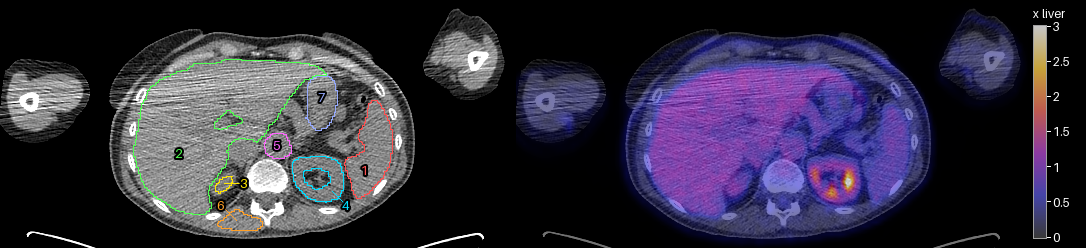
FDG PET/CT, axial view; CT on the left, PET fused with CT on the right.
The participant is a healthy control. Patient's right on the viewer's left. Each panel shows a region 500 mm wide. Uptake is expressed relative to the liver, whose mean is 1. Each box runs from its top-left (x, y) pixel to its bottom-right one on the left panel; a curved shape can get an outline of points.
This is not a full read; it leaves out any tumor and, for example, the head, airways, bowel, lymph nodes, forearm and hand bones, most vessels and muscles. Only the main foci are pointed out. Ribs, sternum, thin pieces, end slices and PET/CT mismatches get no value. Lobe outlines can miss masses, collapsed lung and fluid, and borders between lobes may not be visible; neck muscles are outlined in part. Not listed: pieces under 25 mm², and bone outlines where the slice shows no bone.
The slice passes through the abdomen.
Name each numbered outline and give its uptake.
1: spleen, mean uptake 0.8 times the liver's
2: liver, mean uptake on this slice 1.0 times the whole liver's mean
3: right kidney
4: left kidney, mean uptake 1.4 times the liver's
5: aorta, mean uptake 0.9 times the liver's
6: right deep back muscles, mean uptake 0.3 times the liver's
7: stomach, mean uptake 0.7 times the liver's
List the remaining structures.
Left adrenal gland: (295, 142) to (304, 148)
Right adrenal gland: (230, 163) to (243, 170)
Pancreas: (285, 102) to (312, 133); mean uptake 0.8 times the liver's
Inferior vena cava: (227, 139) to (258, 162); mean uptake 0.9 times the liver's
Portal and splenic vein: (215, 119) to (229, 128)
Left deep back muscles: (274, 207) to (323, 228); mean uptake 0.3 times the liver's
Left humerus: (468, 51) to (487, 70); mean uptake 0.3 times the liver's
Right humerus: (19, 92) to (38, 111); mean uptake 0.3 times the liver's
Vertebrae (parts of two levels): (248, 160) to (287, 193) and (251, 200) to (257, 210) and (275, 201) to (283, 211) and (252, 209) to (282, 223); mean uptake 0.8 times the liver's
Right ribs: (137, 89) to (145, 102) and (129, 123) to (134, 134) and (127, 154) to (134, 171) and (154, 200) to (168, 211) and (206, 214) to (219, 219)
Left ribs: (375, 83) to (384, 96) and (389, 109) to (396, 119) and (395, 135) to (400, 148) and (374, 180) to (385, 194) and (320, 207) to (336, 213)
On PET there is increased uptake at (313, 188) to (318, 194) and (327, 172) to (337, 188), in or next to the left kidney (brightest of these: peak above 3 times the liver's mean, the top of the scale).